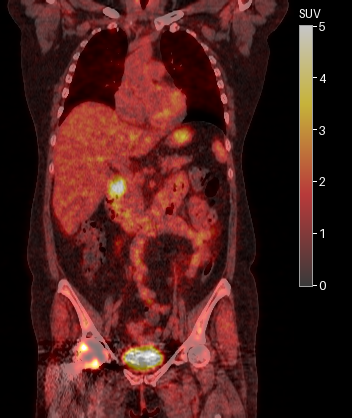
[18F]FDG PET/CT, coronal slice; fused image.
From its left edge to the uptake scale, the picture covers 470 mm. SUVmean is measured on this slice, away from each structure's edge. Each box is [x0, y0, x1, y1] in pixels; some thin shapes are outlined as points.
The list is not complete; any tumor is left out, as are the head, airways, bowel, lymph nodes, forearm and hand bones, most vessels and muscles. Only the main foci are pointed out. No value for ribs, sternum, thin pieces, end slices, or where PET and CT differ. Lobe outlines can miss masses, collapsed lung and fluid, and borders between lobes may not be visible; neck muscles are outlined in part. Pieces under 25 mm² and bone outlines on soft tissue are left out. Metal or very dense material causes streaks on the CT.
The plane lies in the middle of the trunk.
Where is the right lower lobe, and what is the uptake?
Outline 70,90 93,92 105,97 114,106 112,108 109,104 97,102 96,100 84,100 73,106 59,123 60,116 64,110 64,103; SUVmean about 0.5, well below the liver.
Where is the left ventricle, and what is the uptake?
At [145, 88, 180, 123]; SUVmean about 2.0, similar to the liver.
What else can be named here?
Aorta: [125, 45, 152, 95]; SUVmean about 1.5, below the liver
Myocardium: outline 159,84 171,84 177,90 180,90 185,97 186,113 183,121 171,128 160,128 149,123 147,107 153,119 161,124 173,122 181,113 179,97 166,89 156,89; SUVmean about 1.5, below the liver
Right gluteus medius: [52, 300, 65, 338]; SUVmean about 1.5
Left iliopsoas: outline 212,287 211,297 192,324 190,333 184,338 179,338 175,321 177,300 181,300 185,310 190,311 and [199, 360, 214, 389]; SUVmean about 1.0
Right iliac artery: [113, 298, 120, 310]
Left clavicle: [154, 9, 182, 29]; SUVmean about 0.7
Liver: [53, 101, 166, 233]; SUVmean about 1.9
Left ribs: [170, 24, 178, 31] and [186, 30, 195, 36] and [201, 43, 207, 50] and [209, 56, 214, 63] and [214, 69, 219, 76] and [217, 81, 222, 87] and [221, 94, 225, 102] and [224, 112, 227, 123] and [226, 139, 230, 149] and [228, 169, 231, 177]
Right iliac vein: [111, 311, 117, 327]
Left gluteus minimus: [208, 306, 221, 350]; SUVmean about 0.9
Left humerus: [238, 0, 251, 10]; SUVmean about 1.1
Right ribs: [107, 22, 116, 29] and [91, 28, 99, 33] and [80, 41, 87, 46] and [73, 52, 78, 59] and [70, 64, 75, 70] and [66, 75, 70, 81] and [62, 88, 68, 96] and [57, 107, 62, 117] and [51, 135, 55, 143] and [49, 163, 52, 171]
Spleen: [212, 141, 225, 162]; SUVmean about 1.9, similar to the liver
Left thyroid lobe: [143, 0, 157, 18]
Right clavicle: [103, 7, 117, 18]; SUVmean about 0.8
Left femur: [188, 345, 209, 366] and [214, 412, 220, 417]; SUVmean about 1.1
Left gluteus medius: [217, 294, 235, 348]; SUVmean about 1.6
Urinary bladder: [121, 347, 145, 363] and [146, 354, 163, 370]; peak over SUV 5, where the scale ends
Right thyroid lobe: [126, 0, 142, 18]
Right middle lobe: [70, 73, 119, 102]; SUVmean about 0.7, well below the liver
Left external iliac vein: [171, 324, 178, 338]
Pancreas: [123, 180, 141, 216] and [161, 154, 191, 171]; SUVmean about 1.6, below the liver
Right iliopsoas: outline 76,292 79,292 91,306 101,313 108,298 110,298 113,306 108,327 103,335 98,333 87,311 80,303; SUVmean about 0.9
Left hip bone: outline 222,277 230,285 230,291 219,297 211,307 204,328 204,342 202,344 193,344 188,355 188,352 186,352 186,361 183,363 178,365 171,363 167,366 154,385 146,383 145,377 164,366 190,335 200,313 208,305 212,292; SUVmean about 1.6
Left lower lobe: [184, 97, 225, 132]; SUVmean about 0.2, well below the liver
Right hip bone: outline 60,279 66,279 69,283 92,325 117,361 115,359 109,363 104,361 101,365 96,366 96,356 92,353 85,353 78,348 78,343 83,335 82,328 76,307 71,303 67,295 57,291; SUVmean about 1.4
Left upper lobe: [161, 32, 218, 110]; SUVmean about 0.6, well below the liver
Right gluteus minimus: [65, 298, 78, 338]; SUVmean about 1.2
Pulmonary artery: [148, 62, 162, 78]; SUVmean about 1.6, below the liver
Portal and splenic vein: outline 104,157 111,157 120,161 131,172 132,176 136,176 136,179 128,181 115,166 107,160 104,160 and [161, 167, 166, 173]
Right atrium: [113, 81, 145, 123]; SUVmean about 1.4, below the liver
Right humerus: [46, 0, 53, 3]
Right upper lobe: [74, 28, 125, 76]; SUVmean about 0.6, well below the liver
Right femur: [78, 341, 105, 368]; SUVmean about 1.1 away from the focus
Stomach: [165, 129, 191, 147]; SUVmean about 2.5, above the liver
Right pubic bone: [123, 369, 141, 383]; SUVmean about 1.8
On PET there is increased uptake at [124, 349, 159, 366], in or next to the urinary bladder (peak over SUV 5, where the scale ends).
A focus of increased uptake lies in the right femur, at [92, 362, 96, 366]; peak SUV 4.8 in this picture.
There is also increased uptake at [110, 180, 123, 194] (peak over SUV 5, where the scale ends).